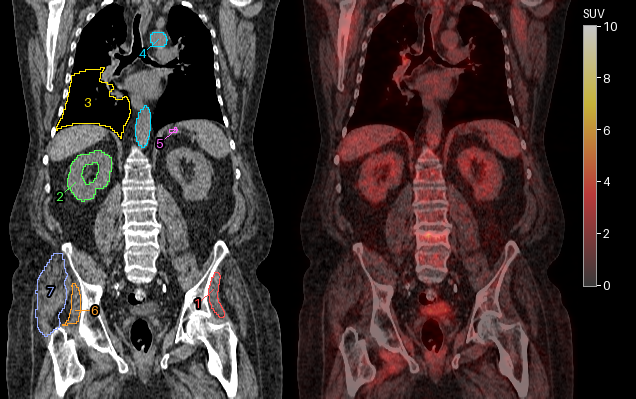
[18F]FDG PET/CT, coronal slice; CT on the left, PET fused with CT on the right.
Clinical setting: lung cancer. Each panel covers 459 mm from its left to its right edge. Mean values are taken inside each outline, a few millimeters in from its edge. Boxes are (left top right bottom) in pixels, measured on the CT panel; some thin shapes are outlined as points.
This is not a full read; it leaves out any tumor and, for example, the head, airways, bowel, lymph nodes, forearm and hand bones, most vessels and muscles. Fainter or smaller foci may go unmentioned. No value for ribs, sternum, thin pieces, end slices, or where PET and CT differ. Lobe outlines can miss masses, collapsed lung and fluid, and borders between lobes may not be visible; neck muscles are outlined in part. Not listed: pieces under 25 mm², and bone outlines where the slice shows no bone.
The plane lies in the middle of the trunk.
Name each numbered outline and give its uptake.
1: left gluteus minimus, mean SUV 0.8
2: right kidney, mean SUV 2.2, similar to the liver
3: lower lobe of the right lung, mean SUV 0.5, well below the liver
4: aorta, mean SUV 1.6, below the liver
5: stomach with its contents
6: right gluteus minimus, mean SUV 0.9
7: right gluteus medius, mean SUV 0.7
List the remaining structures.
Left kidney: (166 146 210 199); mean SUV 2.2, similar to the liver
Liver: (49 124 106 160); mean SUV 2.1
Lower lobe of the left lung: (152 77 222 130); mean SUV 0.4, well below the liver
Upper lobe of the left lung: (167 6 213 91); mean SUV 0.5, well below the liver
Upper lobe of the right lung: (72 4 125 72); mean SUV 0.5, well below the liver
Spleen: (175 120 229 156); mean SUV 2.1, similar to the liver
Left atrium: (127 73 156 95); mean SUV 1.8, similar to the liver
Pulmonary artery: (157 49 173 63); mean SUV 1.6, below the liver
Left gluteus medius: (222 257 245 316); mean SUV 0.6
Left iliopsoas muscle: outline 157,185 161,185 167,191 182,217 186,242 184,254 188,263 195,264 198,268 208,255 212,257 206,271 190,287 183,287 180,284 179,272 163,248 162,229 164,223 158,213 160,202 157,198; mean SUV 1.0
Right psoas muscle: (96 184 120 252); mean SUV 0.9
Right iliopsoas muscle: (74 251 101 282); mean SUV 0.8
Left iliac bone and acetabulum: outline 216,240 221,240 226,245 227,252 215,266 210,277 206,294 206,302 210,314 208,317 196,319 188,326 187,331 193,339 192,342 175,342 183,305 185,304 185,292 207,271 214,256; mean SUV 1.1
Left ischiopubic ramus and ischium: (160 354 168 368)
Right iliac bone, acetabulum and ischium: outline 65,242 70,242 71,244 76,269 90,283 101,287 100,297 97,302 98,314 116,355 125,362 126,372 119,372 118,365 112,356 89,346 79,332 82,294 79,279 63,252 62,245; mean SUV 0.8
Sacrum: (127 273 151 282)
Left femur: (186 315 236 398); mean SUV 0.7
Right femur: (48 326 83 398); mean SUV 0.7
Left humerus: (229 0 250 6)
Right scapula: (46 0 64 91); mean SUV 1.6
Vertebrae (parts of six levels): (126 146 147 160) and (122 165 153 183) and (121 185 156 205) and (122 208 158 228) and (124 229 158 248) and (124 251 157 271); mean SUV 2.3
Right ribs: (101 0 112 5) and (87 13 93 20) and (76 28 80 35) and (71 41 75 50) and (68 58 72 66) and (65 73 69 83) and (63 90 67 98) and (59 107 62 115) and (51 127 54 136) and (43 155 47 164) and (44 184 48 192)
Left ribs: (182 2 191 6) and (199 15 205 21) and (210 30 213 36) and (213 45 217 53) and (214 62 217 70) and (216 79 219 87) and (218 96 221 104) and (223 116 227 125) and (230 139 233 147) and (236 169 239 177)
Focal uptake in the chest, right of the midline, next to the upper lobe of the right lung, at (111 56 116 63): SUV up to 4.3 here.